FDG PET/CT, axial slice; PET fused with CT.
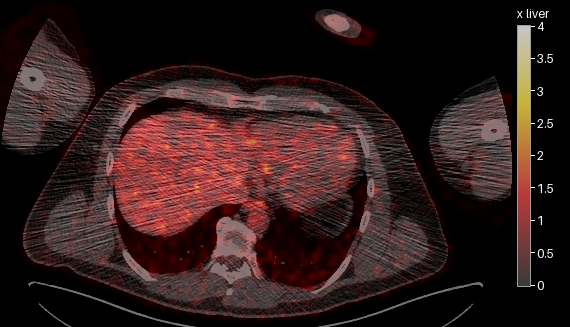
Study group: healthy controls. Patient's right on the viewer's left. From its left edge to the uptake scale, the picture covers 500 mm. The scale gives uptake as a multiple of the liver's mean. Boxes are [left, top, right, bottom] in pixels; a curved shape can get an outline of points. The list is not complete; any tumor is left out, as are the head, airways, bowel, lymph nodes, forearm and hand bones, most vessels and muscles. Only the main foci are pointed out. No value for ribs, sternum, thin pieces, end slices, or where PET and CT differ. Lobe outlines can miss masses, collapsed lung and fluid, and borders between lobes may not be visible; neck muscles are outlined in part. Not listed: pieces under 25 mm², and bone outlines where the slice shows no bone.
Level of the lung bases and upper abdomen.
[{"structure": "liver", "location": "[115, 112, 243, 233]", "uptake": "mean uptake on this slice 1.1 times the whole liver's mean"}, {"structure": "left lower lobe", "location": "[256, 209, 361, 287]", "uptake": "mean uptake 0.3 times the liver's"}, {"structure": "right lower lobe", "location": "[115, 203, 238, 273]", "uptake": "mean uptake 0.4 times the liver's"}, {"structure": "right middle lobe", "location": "outline 158,99 177,99 183,102 170,105 160,113 144,116 123,135 124,126 133,112"}, {"structure": "left upper lobe", "location": "[348, 177, 366, 210]"}, {"structure": "myocardium", "location": "[277, 138, 353, 208]", "uptake": "mean uptake 0.6 times the liver's"}, {"structure": "left ventricle", "location": "[315, 156, 334, 177]"}, {"structure": "right ventricle", "location": "[254, 120, 322, 177]", "uptake": "mean uptake 0.8 times the liver's"}, {"structure": "aorta", "location": "[247, 209, 269, 233]", "uptake": "mean uptake 0.9 times the liver's"}, {"structure": "inferior vena cava", "location": "[216, 182, 248, 204]", "uptake": "mean uptake 1.0 times the liver's"}, {"structure": "left deep back muscles", "location": "[235, 280, 279, 303]", "uptake": "mean uptake 0.1 times the liver's"}, {"structure": "right deep back muscles", "location": "[180, 275, 225, 296]", "uptake": "mean uptake 0.2 times the liver's"}, {"structure": "left humerus", "location": "[481, 119, 506, 141]", "uptake": "mean uptake 0.3 times the liver's"}, {"structure": "right humerus", "location": "[20, 67, 44, 90]", "uptake": "mean uptake 0.1 times the liver's"}, {"structure": "sternum", "location": "[232, 95, 263, 108]"}, {"structure": "vertebrae (parts of two levels)", "location": "[218, 218, 250, 234] and [217, 238, 245, 256] and [240, 263, 248, 269] and [215, 264, 225, 268] and [211, 266, 250, 283]"}, {"structure": "right ribs", "location": "[167, 89, 182, 95] and [120, 104, 134, 123] and [106, 153, 113, 172] and [107, 195, 113, 219] and [123, 250, 154, 280] and [213, 251, 216, 259]"}, {"structure": "left ribs", "location": "[357, 130, 368, 155] and [368, 180, 373, 195] and [360, 212, 368, 231] and [249, 253, 259, 275] and [312, 255, 350, 292]"}]